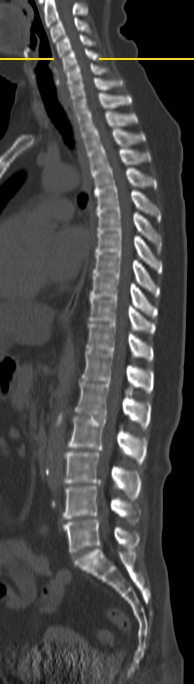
Sagittal CT along the spine; the yellow line, broken over the vertebra, marks the level of the next picture.
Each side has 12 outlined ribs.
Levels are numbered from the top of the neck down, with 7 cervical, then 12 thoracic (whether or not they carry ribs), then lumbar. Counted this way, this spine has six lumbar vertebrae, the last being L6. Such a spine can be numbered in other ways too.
The slice is at C5.
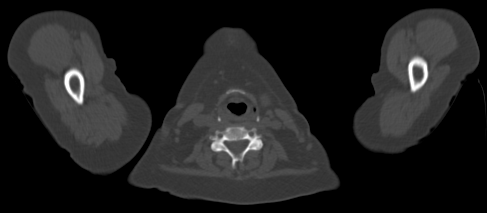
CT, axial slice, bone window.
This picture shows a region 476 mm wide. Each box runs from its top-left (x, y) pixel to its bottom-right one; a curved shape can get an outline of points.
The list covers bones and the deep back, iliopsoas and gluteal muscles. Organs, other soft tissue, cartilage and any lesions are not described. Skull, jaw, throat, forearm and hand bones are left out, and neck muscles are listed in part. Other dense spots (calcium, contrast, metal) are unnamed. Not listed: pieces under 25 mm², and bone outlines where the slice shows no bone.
C5 vertebra at (209, 127) to (262, 168). The left humerus is at (407, 56) to (427, 93). The right humerus is at (64, 68) to (84, 105). Left deep back muscles (part) at (248, 161) to (254, 166).